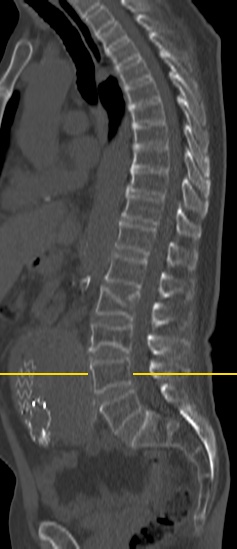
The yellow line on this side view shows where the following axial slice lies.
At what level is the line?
The line runs through the body of L4.
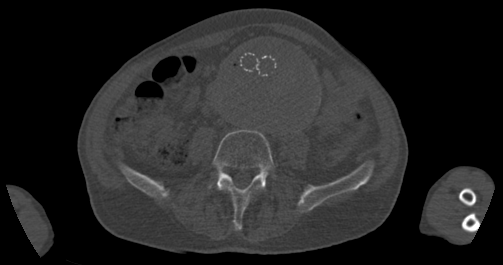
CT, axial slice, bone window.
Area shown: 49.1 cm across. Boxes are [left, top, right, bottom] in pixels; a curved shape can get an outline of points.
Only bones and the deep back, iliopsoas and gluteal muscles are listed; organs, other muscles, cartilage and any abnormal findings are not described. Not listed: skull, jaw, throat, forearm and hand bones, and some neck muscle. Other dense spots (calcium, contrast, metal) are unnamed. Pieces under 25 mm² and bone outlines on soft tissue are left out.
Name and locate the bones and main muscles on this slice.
L4 vertebra at [213, 129, 274, 228]. Left ilium at outline 366,160 374,161 374,168 365,184 333,194 311,210 299,211 296,203 307,186 326,185 345,177. The right ilium is at outline 116,161 160,181 168,191 169,199 159,201 130,184. Left deep back muscles at [247, 191, 295, 239]. Right deep back muscles: [173, 186, 229, 236]. Left psoas: [283, 134, 306, 167]. Right psoas at [189, 128, 214, 162].